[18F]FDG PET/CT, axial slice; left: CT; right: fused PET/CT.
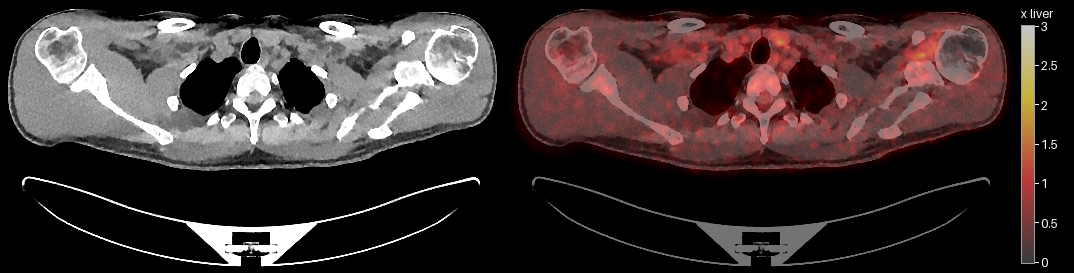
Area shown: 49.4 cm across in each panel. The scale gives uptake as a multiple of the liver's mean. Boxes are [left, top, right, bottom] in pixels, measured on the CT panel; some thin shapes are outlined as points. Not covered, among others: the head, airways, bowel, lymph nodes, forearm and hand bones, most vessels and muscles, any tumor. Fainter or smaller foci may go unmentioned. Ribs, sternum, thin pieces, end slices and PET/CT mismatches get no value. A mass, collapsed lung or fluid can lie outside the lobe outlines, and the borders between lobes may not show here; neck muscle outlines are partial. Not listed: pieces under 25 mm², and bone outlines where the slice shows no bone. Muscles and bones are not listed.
The slice passes through the thoracic inlet.
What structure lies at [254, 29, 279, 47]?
Left thyroid lobe.
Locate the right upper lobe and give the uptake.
At [176, 57, 241, 117]; mean uptake 0.2 times the liver's.
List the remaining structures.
Left upper lobe: [277, 57, 327, 114]; mean uptake 0.2 times the liver's
Right thyroid lobe: [240, 31, 252, 39]
Focal uptake in the left thyroid lobe, at [267, 39, 272, 44]: peak uptake 1.7 times the liver's mean. Focal uptake at the level of the lower neck or upper chest, 15 cm left of the midline, next to the left scapula, at [407, 53, 414, 57]: peak uptake 1.7 times the liver's mean.